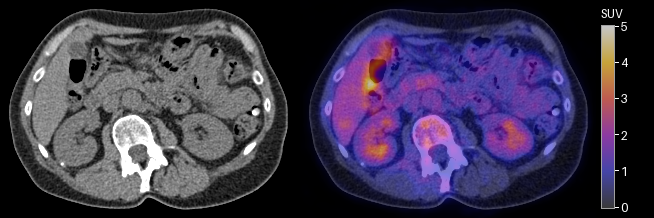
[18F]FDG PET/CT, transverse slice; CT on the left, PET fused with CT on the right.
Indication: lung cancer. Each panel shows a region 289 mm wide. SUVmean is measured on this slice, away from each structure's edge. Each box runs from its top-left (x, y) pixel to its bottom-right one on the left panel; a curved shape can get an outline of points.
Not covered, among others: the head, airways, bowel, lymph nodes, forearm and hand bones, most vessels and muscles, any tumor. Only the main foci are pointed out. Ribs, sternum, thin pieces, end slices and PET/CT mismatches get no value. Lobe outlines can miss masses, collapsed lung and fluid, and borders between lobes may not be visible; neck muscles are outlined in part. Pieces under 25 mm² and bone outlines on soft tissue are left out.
Abdomen.
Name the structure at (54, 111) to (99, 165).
Right kidney, SUVmean about 2.3.
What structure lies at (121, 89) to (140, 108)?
Aorta, SUVmean about 1.6.
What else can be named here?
Gallbladder: (69, 42) to (83, 57)
Vertebrae (parts of two levels): (114, 115) to (167, 176) and outline (151, 158) (156, 162) (157, 167) (150, 172) (148, 190) (141, 191) (143, 179) (140, 172) (135, 170) (133, 173) (129, 173) (129, 171) (132, 163) (137, 166) (140, 172) (145, 171) (149, 167); SUVmean about 2.2
Right psoas: (103, 128) to (116, 161)
Left deep back muscles: (154, 155) to (205, 194); SUVmean about 0.6
Pancreas: (101, 69) to (137, 88); SUVmean about 1.9
Inferior vena cava: (103, 94) to (119, 111)
Left psoas: (155, 120) to (174, 142)
Right ribs: (34, 68) to (43, 81) and (26, 102) to (31, 113) and (38, 145) to (46, 156)
Right deep back muscles: (77, 171) to (139, 198); SUVmean about 0.8
Liver: (32, 45) to (70, 144) and (74, 31) to (91, 42) and (106, 37) to (131, 44); SUVmean about 2.0
Left kidney: (183, 114) to (233, 159); SUVmean about 2.1
Stomach: (164, 34) to (196, 57); SUVmean about 0.9
Left ribs: (254, 71) to (262, 84) and (265, 98) to (270, 110) and (245, 142) to (254, 153)